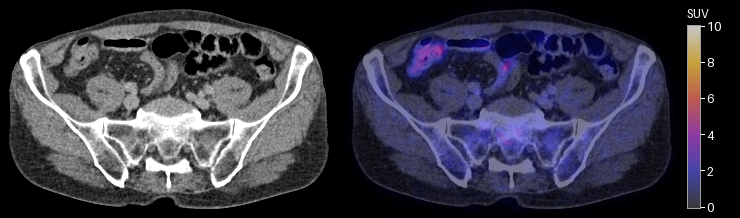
[18F]FDG PET/CT, axial view; CT on the left, PET fused with CT on the right.
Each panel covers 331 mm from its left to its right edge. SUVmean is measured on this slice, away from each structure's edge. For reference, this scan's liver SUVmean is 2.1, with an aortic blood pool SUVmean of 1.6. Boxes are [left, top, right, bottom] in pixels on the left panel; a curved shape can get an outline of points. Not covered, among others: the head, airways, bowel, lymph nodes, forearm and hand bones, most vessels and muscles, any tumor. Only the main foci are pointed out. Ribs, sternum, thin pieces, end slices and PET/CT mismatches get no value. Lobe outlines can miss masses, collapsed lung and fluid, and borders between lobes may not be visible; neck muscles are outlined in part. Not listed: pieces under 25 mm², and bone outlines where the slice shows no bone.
Pelvic level.
| Structure | Location | Uptake |
|---|---|---|
| left iliac artery | [204, 84, 210, 92] | - |
| right iliac artery | [124, 83, 135, 91] | - |
| left iliac vein | [187, 93, 210, 108] | - |
| right iliac vein | [124, 93, 138, 108] | - |
| left deep back muscles | [174, 174, 204, 191] | SUVmean 0.6 |
| right deep back muscles | [131, 170, 163, 191] | SUVmean 0.7 |
| left gluteus maximus | [237, 155, 292, 186] | SUVmean 0.6 |
| right gluteus maximus | [47, 154, 99, 185] | SUVmean 0.5 |
| left gluteus medius | outline 311,77 320,87 320,96 300,139 263,159 248,159 248,152 265,129 301,100 | SUVmean 0.9 |
| right gluteus medius | outline 19,89 29,93 63,129 78,138 86,146 87,156 71,156 40,142 23,116 17,100 | SUVmean 0.8 |
| left iliopsoas | [210, 66, 287, 119] | SUVmean 0.9 |
| right iliopsoas | [45, 73, 123, 119] | SUVmean 0.8 |
| left ilium | outline 297,45 305,46 311,52 311,61 300,80 299,93 275,111 254,137 243,155 242,167 228,182 215,187 211,180 212,168 221,151 231,142 235,120 256,122 280,102 286,91 | SUVmean 1.3 |
| right ilium | outline 32,48 38,51 39,68 50,98 79,122 102,120 104,139 127,171 122,187 112,184 94,164 82,138 29,87 20,57 | SUVmean 1.2 |
| sacrum | [103, 109, 234, 167] and outline 149,158 166,168 185,160 190,166 190,171 187,173 171,171 168,175 170,181 168,185 164,170 146,170 146,160 | SUVmean 1.6 |
There is increased uptake outside the named organs at [93, 47, 98, 52] (peak SUV 4.4 in this picture).